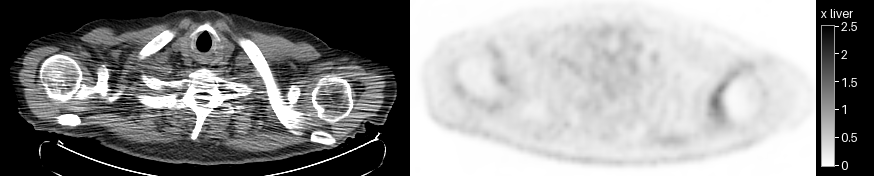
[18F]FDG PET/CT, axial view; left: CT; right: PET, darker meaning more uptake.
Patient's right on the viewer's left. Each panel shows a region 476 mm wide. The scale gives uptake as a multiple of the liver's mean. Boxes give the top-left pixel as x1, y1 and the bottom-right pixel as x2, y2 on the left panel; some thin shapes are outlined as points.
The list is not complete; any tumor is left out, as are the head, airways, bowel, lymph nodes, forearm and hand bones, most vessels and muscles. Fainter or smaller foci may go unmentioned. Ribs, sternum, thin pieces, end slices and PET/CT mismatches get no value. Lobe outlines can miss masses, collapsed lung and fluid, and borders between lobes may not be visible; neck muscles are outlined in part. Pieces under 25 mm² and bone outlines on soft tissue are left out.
Level of the thoracic inlet.
| Structure | Location | Uptake |
|---|---|---|
| right lobe of the thyroid | x1=182 y1=42 x2=188 y2=55 | - |
| left paraspinal muscles | x1=204 y1=111 x2=228 y2=136 | about 0.4 x liver |
| right paraspinal muscles | x1=167 y1=109 x2=193 y2=131 | about 0.4 x liver |
| left clavicle | outline 243,41 251,42 261,53 282,99 308,119 299,131 293,132 278,117 271,105 266,85 241,43 | about 0.3 x liver |
| right clavicle | x1=140 y1=32 x2=171 y2=58 and x1=102 y1=92 x2=120 y2=102 | - |
| left humerus | x1=312 y1=77 x2=352 y2=121 | about 0.1 x liver |
| right humerus | x1=41 y1=55 x2=82 y2=101 | about 0.2 x liver |
| left scapula | x1=312 y1=129 x2=333 y2=143 and x1=288 y1=92 x2=298 y2=107 | - |
| right scapula | x1=74 y1=69 x2=108 y2=98 and x1=57 y1=113 x2=79 y2=124 | about 0.4 x liver |
| vertebrae (parts of three levels) | x1=190 y1=70 x2=210 y2=77 and outline 200,77 209,77 222,94 236,96 211,107 196,137 191,138 197,115 184,100 193,100 202,107 212,97 206,91 185,94 191,81 and x1=169 y1=96 x2=192 y2=108 | - |
| right ribs | x1=143 y1=76 x2=180 y2=88 and x1=140 y1=95 x2=176 y2=106 | - |
| left rib | x1=219 y1=79 x2=250 y2=95 | - |